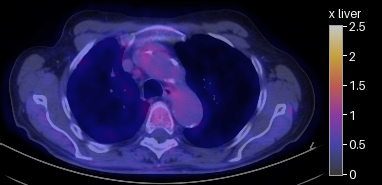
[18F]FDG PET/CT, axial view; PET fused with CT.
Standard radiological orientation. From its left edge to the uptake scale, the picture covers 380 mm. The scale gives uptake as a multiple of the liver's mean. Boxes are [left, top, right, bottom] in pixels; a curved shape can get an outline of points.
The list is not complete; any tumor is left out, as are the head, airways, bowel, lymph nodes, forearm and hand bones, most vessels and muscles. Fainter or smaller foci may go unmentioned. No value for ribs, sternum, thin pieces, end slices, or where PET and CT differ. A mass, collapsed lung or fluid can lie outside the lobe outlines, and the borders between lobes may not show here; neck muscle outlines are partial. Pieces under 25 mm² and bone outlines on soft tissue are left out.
Thoracic level.
Lower lobe of the left lung: [184, 129, 221, 146]. The upper lobe of the left lung is at [177, 36, 258, 143], about 0.2 x liver. Upper lobe of the right lung [67, 39, 148, 143]: about 0.4 x liver. Aorta, [145, 53, 202, 126], about 0.7 x liver. Left paraspinal muscles, [163, 148, 189, 163], about 0.5 x liver. Right paraspinal muscles, [126, 148, 154, 163], about 0.5 x liver. Left scapula: outline 278,104 285,105 284,112 274,117 266,132 250,140 241,150 240,157 234,160 240,148 249,139 267,128. Right scapula at outline 34,95 45,97 51,122 74,141 82,155 89,158 76,156 74,144 63,132 51,125 45,107 34,100. The sternum is at [132, 25, 183, 41]. The vertebra is at [146, 103, 173, 133] and [141, 138, 176, 156], about 0.8 x liver. Right ribs: [70, 42, 93, 69] and [62, 98, 69, 117] and [71, 124, 81, 138] and [89, 142, 110, 152]. The left ribs are at [210, 33, 231, 46] and [251, 57, 261, 74] and [257, 90, 265, 112] and [230, 124, 250, 146].